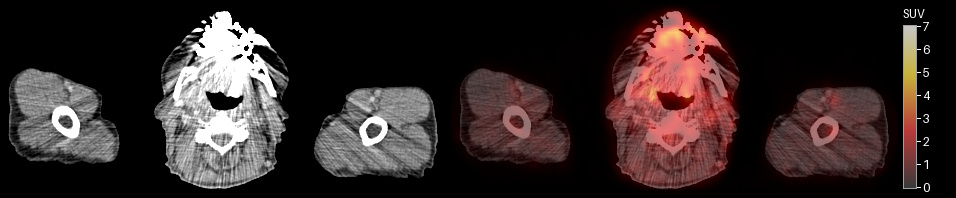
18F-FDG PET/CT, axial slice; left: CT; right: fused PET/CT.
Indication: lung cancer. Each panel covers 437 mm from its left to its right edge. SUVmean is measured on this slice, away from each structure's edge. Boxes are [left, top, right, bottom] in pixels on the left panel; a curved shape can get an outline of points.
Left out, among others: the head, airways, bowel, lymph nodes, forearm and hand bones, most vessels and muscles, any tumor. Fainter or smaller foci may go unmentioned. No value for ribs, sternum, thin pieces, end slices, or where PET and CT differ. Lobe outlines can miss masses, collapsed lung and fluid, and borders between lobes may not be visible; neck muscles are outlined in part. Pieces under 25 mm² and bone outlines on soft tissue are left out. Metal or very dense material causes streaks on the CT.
Level of the upper cervical spine.
Outlined structures:
- Left humerus: [359, 117, 386, 146]; SUVmean 1.1
- Right humerus: [53, 106, 79, 138]; SUVmean 1.0
- Cervical vertebra: [196, 116, 248, 154]; SUVmean 2.0
There is a focus of increased uptake at the level of the upper neck, over 4 cm in front of the spine, near the midline (peak SUV 4.3 in this picture), at [209, 29, 230, 44]. Focal uptake at the level of the upper neck, right of the midline, in front of the spine, at [200, 90, 203, 99]: peak SUV 3.7 in this picture.